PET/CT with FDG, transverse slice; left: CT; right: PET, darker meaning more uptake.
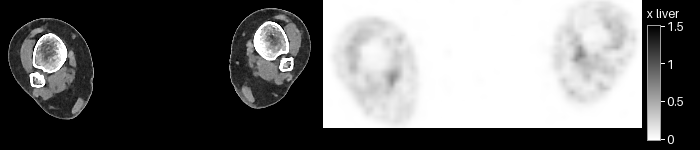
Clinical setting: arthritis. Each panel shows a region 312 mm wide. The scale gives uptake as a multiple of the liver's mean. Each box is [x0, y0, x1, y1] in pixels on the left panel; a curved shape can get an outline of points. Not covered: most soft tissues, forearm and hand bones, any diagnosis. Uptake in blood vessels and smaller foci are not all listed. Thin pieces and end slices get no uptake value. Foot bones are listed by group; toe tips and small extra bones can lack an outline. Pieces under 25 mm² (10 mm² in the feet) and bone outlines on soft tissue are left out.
The slice passes through the lower legs.
| Structure | Location | Uptake |
|---|---|---|
| left fibula | [280, 56, 293, 70] | - |
| right fibula | [29, 73, 44, 87] | - |
| left tibia | [254, 21, 290, 61] | mean uptake 0.1 times the liver's |
| right tibia | [33, 33, 67, 72] | mean uptake 0.1 times the liver's |